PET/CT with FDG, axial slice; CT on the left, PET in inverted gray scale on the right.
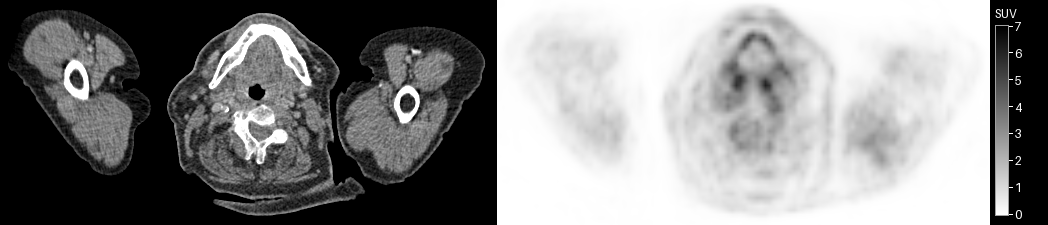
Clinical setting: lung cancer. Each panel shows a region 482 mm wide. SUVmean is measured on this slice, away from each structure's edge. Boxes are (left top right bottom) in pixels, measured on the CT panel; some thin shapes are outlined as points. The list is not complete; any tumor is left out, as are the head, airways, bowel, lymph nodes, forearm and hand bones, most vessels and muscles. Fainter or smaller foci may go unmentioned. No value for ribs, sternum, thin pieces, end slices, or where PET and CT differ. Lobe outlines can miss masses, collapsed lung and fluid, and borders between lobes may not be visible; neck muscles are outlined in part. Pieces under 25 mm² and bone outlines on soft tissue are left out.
Level of the upper cervical spine.
Structures:
- Left humerus: (394 85 418 123); mean SUV 0.7
- Right humerus: (64 59 88 100); mean SUV 0.7
- Cervical vertebrae (parts of two levels): (234 105 282 162) and (275 129 287 141); mean SUV 2.1
Focal uptake at the level of the upper neck, left of the midline, in front of the spine, at (260 62 292 113): SUV up to 6.1 here. There is a focus of increased uptake at the level of the upper neck, right of the midline, in front of the spine (SUV up to 5.7 here), at (228 60 250 96). A focus of increased uptake lies at the level of the upper neck, over 4 cm in front of the spine, near the midline, at (243 33 275 49); SUV up to 5.0 here. Focal uptake at the level of the upper neck, right of the midline, in front of the spine, at (229 95 234 100): SUV up to 3.6 here.